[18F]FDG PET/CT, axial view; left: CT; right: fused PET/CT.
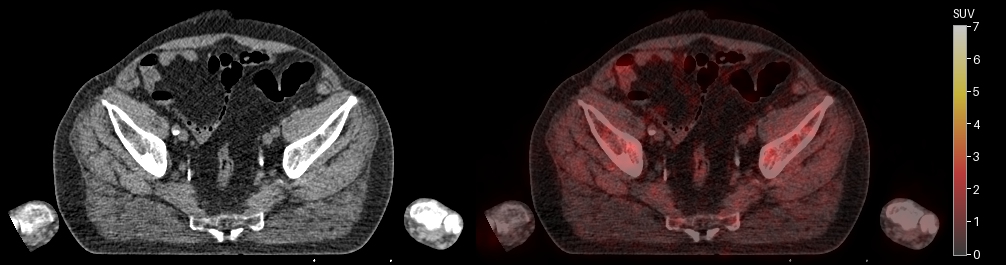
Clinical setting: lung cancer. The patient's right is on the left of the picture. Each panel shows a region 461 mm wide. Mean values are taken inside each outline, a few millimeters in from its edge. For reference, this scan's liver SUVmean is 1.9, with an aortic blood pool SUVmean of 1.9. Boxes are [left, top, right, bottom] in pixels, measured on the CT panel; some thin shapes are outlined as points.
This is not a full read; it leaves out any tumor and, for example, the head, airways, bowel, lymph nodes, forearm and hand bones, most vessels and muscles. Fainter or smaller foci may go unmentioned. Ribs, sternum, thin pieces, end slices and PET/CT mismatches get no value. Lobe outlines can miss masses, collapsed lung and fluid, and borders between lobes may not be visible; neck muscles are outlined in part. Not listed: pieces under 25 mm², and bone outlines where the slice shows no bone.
Pelvic level.
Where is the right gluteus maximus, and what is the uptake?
At [84, 174, 189, 241]; mean SUV 0.5.
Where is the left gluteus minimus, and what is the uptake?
Outline 355,107 363,113 363,123 354,137 326,163 312,169 313,161 344,130 347,116; mean SUV 0.9.
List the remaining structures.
Left external iliac vein: [262, 131, 274, 144]
Right iliopsoas muscle: [108, 91, 166, 135]; mean SUV 0.8
Sacrum: [190, 213, 263, 241]; mean SUV 0.7
Right iliac bone: [104, 101, 166, 177]; mean SUV 1.5
Right external iliac artery: [172, 125, 178, 133]
Right gluteus minimus: outline 95,107 103,110 115,138 141,170 131,169 102,143 91,120 91,110; mean SUV 0.9
Left gluteus maximus: [262, 188, 363, 243]; mean SUV 0.6
Right gluteus medius: [76, 116, 124, 183] and [138, 185, 146, 190]; mean SUV 0.9
Left iliac bone: outline 350,96 357,101 349,108 334,141 298,177 288,177 284,169 285,148 320,127; mean SUV 1.6
Left gluteus medius: outline 367,122 372,125 374,137 368,157 354,177 335,194 301,197 299,188 312,181 325,164 346,150; mean SUV 0.9
Left external iliac artery: [272, 127, 278, 135]
Left iliopsoas muscle: [282, 93, 339, 140]; mean SUV 0.9
Right iliac vein: [178, 130, 187, 140]